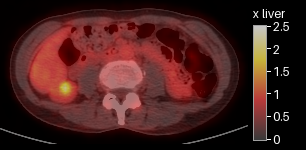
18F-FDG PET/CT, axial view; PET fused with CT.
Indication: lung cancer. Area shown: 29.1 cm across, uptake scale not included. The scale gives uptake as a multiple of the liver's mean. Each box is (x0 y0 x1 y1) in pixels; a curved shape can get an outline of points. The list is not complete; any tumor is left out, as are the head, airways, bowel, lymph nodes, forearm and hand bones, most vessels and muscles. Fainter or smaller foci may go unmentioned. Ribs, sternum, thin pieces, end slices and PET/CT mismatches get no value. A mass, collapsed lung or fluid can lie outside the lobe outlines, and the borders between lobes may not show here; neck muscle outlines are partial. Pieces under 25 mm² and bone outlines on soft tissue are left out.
Abdomen.
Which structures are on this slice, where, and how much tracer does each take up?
Outlined structures:
- Right kidney: (53 83 75 101); mean uptake 1.4 times the liver's
- Liver: (30 29 68 92); mean uptake on this slice 1.0 times the whole liver's mean
- Left deep back muscles: (128 102 176 129); mean uptake 0.3 times the liver's
- Right deep back muscles: (65 104 115 127); mean uptake 0.3 times the liver's
- Left psoas: (144 64 163 95); mean uptake 0.3 times the liver's
- Right psoas: (77 64 98 95); mean uptake 0.3 times the liver's
- Vertebrae (parts of two levels): (100 61 141 88) and (127 93 140 106) and (102 94 113 105) and outline 111,99 114,99 120,106 126,99 130,99 135,104 134,107 127,107 124,110 122,124 118,121 116,110 112,107 106,107